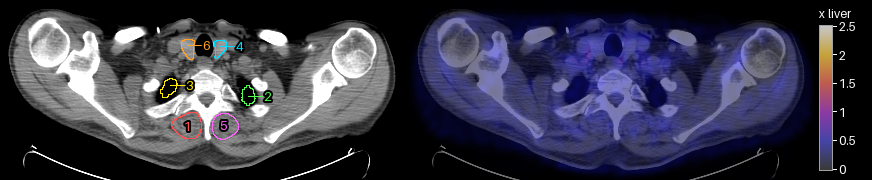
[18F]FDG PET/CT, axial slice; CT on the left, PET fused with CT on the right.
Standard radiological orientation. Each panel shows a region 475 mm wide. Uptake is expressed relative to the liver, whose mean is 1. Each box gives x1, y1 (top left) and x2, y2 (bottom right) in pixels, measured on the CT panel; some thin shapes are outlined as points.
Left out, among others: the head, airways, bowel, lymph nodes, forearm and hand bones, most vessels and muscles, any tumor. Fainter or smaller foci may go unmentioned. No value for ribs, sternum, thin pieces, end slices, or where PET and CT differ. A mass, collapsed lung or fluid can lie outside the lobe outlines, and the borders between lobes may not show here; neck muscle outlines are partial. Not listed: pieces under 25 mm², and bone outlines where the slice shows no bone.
Level of the thoracic inlet.
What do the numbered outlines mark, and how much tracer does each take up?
1: right deep back muscles, mean uptake 0.3 times the liver's
2: left upper lobe
3: right upper lobe
4: left thyroid lobe
5: left deep back muscles, mean uptake 0.3 times the liver's
6: right thyroid lobe
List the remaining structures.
Left clavicle: x1=262 y1=31 x2=285 y2=45
Right clavicle: x1=115 y1=28 x2=141 y2=43
Left humerus: x1=332 y1=28 x2=375 y2=77; mean uptake 0.1 times the liver's
Right humerus: x1=29 y1=18 x2=69 y2=67; mean uptake 0.1 times the liver's
Left scapula: outline 327,62 333,64 346,83 335,86 324,102 287,128 274,141 268,141 266,138 270,134 294,121 311,106 311,76; mean uptake 0.2 times the liver's
Right scapula: outline 87,32 94,36 99,57 92,75 95,97 107,112 131,128 133,133 128,137 68,85 67,74 56,72 58,65 70,51 79,51 84,47 84,34; mean uptake 0.3 times the liver's
Vertebrae (parts of two levels): x1=189 y1=70 x2=222 y2=90 and outline 215,91 233,109 221,110 211,118 207,139 204,120 197,110 190,109 178,115 176,111 191,95 195,95 208,108 215,99; mean uptake 0.4 times the liver's
Right ribs: x1=144 y1=80 x2=159 y2=91 and outline 186,92 188,93 183,100 169,113 154,116 149,112 150,108 167,103
Left ribs: x1=251 y1=78 x2=266 y2=90 and x1=223 y1=85 x2=235 y2=99 and x1=250 y1=105 x2=266 y2=116